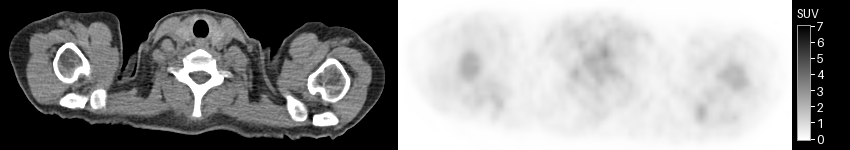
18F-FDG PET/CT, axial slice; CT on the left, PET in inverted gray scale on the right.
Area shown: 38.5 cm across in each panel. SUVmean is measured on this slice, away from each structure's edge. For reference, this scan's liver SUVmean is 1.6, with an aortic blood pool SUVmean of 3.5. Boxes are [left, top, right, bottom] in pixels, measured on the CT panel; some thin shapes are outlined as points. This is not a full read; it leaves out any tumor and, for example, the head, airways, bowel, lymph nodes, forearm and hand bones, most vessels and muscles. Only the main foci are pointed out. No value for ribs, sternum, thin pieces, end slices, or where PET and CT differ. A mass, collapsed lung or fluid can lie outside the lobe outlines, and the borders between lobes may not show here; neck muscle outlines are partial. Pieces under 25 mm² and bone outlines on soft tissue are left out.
Lower neck.
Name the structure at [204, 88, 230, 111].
Left paraspinal muscles (part), mean SUV 0.8.
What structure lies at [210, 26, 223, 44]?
Left lobe of the thyroid.
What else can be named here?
Right clavicle: [91, 91, 106, 108]
Right lobe of the thyroid: [178, 27, 190, 41]
Right scapula: [61, 87, 87, 108]; mean SUV 1.0
Left humerus: [308, 58, 349, 103]; mean SUV 1.4
Left scapula: [313, 111, 336, 125]; mean SUV 1.0
Right paraspinal muscles (part): [163, 82, 190, 106]; mean SUV 0.8
Right humerus: [53, 42, 91, 86]; mean SUV 1.7
Left clavicle: [286, 97, 305, 120]; mean SUV 1.2
Cervical vertebrae (parts of two levels): [188, 50, 210, 58] and outline 183,59 194,65 214,61 217,72 231,73 231,77 224,77 203,92 199,99 199,115 194,114 195,93 192,88 169,71 171,67 182,70